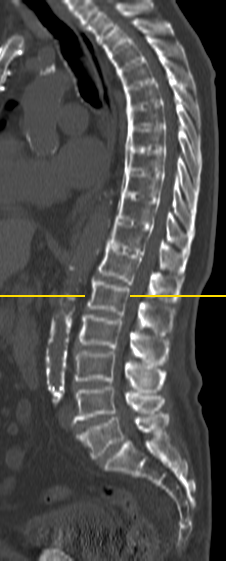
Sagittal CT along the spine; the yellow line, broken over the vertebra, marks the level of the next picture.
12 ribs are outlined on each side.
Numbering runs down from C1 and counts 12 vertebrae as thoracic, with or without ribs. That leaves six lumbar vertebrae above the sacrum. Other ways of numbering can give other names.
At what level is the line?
Level: L2.
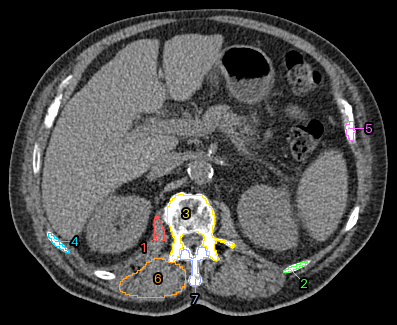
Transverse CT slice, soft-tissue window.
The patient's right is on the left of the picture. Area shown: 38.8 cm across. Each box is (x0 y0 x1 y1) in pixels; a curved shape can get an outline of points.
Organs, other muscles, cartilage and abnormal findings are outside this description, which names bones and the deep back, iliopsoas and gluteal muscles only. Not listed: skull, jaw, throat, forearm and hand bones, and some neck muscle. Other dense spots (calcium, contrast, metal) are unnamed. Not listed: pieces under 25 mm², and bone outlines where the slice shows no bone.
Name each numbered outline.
1: right psoas muscle
2: left rib 12
3: L2
4: right rib 11
5: left rib 10
6: right paraspinal muscles
7: L1
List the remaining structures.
Left rib 11: (345 209 358 231)
Right rib 9: (45 105 56 126)
Right rib 10: (32 145 39 172)
Right rib 12: (95 272 114 278)
Left paraspinal muscles: (203 250 276 295)
Left psoas muscle: (220 204 233 235)